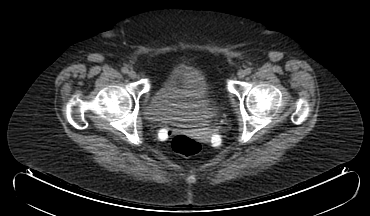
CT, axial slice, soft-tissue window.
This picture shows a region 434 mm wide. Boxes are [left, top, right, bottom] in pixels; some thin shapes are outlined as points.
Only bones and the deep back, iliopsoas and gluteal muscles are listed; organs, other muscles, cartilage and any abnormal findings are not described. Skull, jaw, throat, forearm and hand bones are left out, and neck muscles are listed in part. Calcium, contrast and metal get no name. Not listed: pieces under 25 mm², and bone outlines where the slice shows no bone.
Pelvic level.
Left acetabulum, superior pubic ramus and ischium: outline 229,81 250,84 252,88 245,96 243,104 269,120 244,142 240,141 244,127 240,103 238,97 229,90. The right acetabulum, superior pubic ramus and ischium are at outline 142,79 148,81 149,87 138,99 136,132 139,142 136,144 129,141 111,123 123,116 132,102 125,86. Left femur: [247, 83, 283, 119] and [292, 99, 308, 123]. Right femur at [66, 85, 130, 128]. The left gluteus maximus is at outline 303,126 309,127 306,135 266,168 223,182 212,180 212,174 216,170 244,150 262,145. Right gluteus maximus at [72, 134, 170, 183]. The left iliopsoas is at [252, 64, 275, 81]. Right iliopsoas: [101, 66, 122, 81].